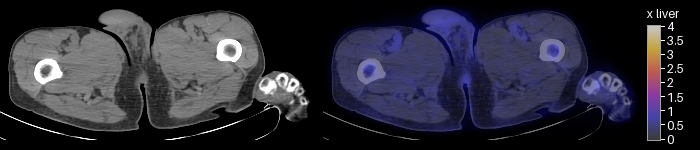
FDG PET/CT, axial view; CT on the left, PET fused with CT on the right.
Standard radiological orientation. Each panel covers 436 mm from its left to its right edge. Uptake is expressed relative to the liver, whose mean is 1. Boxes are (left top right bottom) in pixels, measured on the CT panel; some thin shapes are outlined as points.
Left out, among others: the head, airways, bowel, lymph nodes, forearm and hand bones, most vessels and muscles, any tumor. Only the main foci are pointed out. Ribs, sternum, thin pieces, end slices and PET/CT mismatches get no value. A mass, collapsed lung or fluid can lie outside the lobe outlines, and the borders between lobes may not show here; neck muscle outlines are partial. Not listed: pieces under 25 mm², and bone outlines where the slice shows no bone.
Upper thighs.
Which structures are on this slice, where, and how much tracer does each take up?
| Structure | Location | Uptake |
|---|---|---|
| left gluteus maximus | (172 72 241 116) | mean uptake 0.2 times the liver's |
| right gluteus maximus | (41 95 121 121) | mean uptake 0.3 times the liver's |
| left femur | (216 39 241 61) | mean uptake 0.6 times the liver's |
| right femur | (34 58 62 83) | mean uptake 0.6 times the liver's |